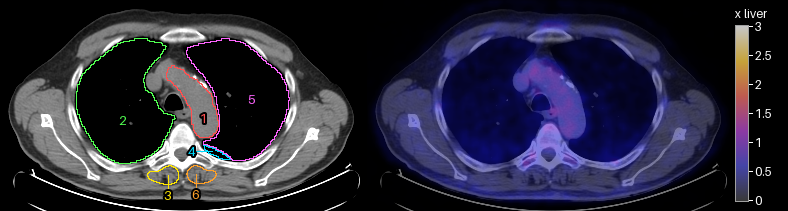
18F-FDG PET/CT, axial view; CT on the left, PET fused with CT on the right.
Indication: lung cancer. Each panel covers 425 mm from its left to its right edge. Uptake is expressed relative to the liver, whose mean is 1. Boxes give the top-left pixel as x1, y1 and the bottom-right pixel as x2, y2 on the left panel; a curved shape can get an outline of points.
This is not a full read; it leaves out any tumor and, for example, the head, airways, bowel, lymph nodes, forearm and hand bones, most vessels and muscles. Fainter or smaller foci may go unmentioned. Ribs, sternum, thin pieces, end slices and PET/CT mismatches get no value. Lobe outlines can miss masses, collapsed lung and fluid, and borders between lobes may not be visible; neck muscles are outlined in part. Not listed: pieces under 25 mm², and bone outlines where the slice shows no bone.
The slice passes through the chest.
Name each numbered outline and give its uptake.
1: aorta, mean uptake 0.7 times the liver's
2: right upper lobe, mean uptake 0.3 times the liver's
3: right deep back muscles, mean uptake 0.3 times the liver's
4: left lower lobe
5: left upper lobe, mean uptake 0.3 times the liver's
6: left deep back muscles, mean uptake 0.3 times the liver's
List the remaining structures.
Left scapula: outline 310,128 317,129 317,137 306,141 288,162 269,175 266,183 256,184 258,179 263,178 291,157 303,143
Right scapula: outline 43,114 47,114 51,118 55,133 62,143 78,156 91,172 98,176 97,179 88,177 84,164 66,150 50,127 42,125 41,115
Sternum: x1=161 y1=27 x2=204 y2=41
Vertebrae (parts of two levels): x1=170 y1=124 x2=193 y2=141 and x1=151 y1=142 x2=212 y2=170
Right ribs: x1=103 y1=37 x2=121 y2=52 and x1=71 y1=66 x2=81 y2=87 and x1=69 y1=108 x2=79 y2=136 and outline 165,142 168,142 167,151 150,164 124,170 108,169 89,154 95,153 119,165 136,164 160,151
Left ribs: x1=246 y1=40 x2=265 y2=58 and x1=285 y1=71 x2=294 y2=91 and x1=286 y1=106 x2=295 y2=130 and outline 196,143 210,156 235,163 253,160 271,148 274,151 260,164 241,169 213,163 195,149